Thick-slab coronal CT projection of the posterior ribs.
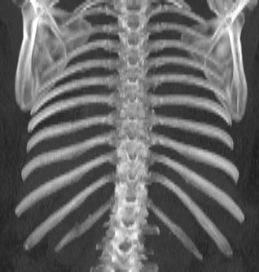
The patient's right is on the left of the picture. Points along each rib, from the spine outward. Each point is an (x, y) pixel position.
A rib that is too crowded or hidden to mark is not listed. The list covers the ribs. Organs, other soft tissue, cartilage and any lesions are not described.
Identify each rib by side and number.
Left rib 2: (161, 8) (202, 20)
Right rib 3: (103, 28)
Left rib 3: (162, 26) (183, 28)
Right rib 4: (103, 44) (82, 50)
Left rib 4: (161, 45) (181, 46)
Right rib 5: (103, 62) (82, 66) (62, 76)
Left rib 5: (161, 60) (182, 61)
Right rib 6: (102, 80) (82, 82) (61, 89)
Left rib 6: (161, 78) (182, 79) (202, 82)
Right rib 7: (102, 98) (82, 100) (61, 105)
Left rib 7: (161, 100) (182, 99) (202, 103)
Right rib 8: (102, 119) (82, 124) (61, 129)
Left rib 8: (161, 119) (182, 124) (202, 128)
Right rib 9: (102, 139) (81, 148) (61, 154)
Left rib 9: (161, 140) (181, 148) (202, 156)
Right rib 10: (102, 159) (81, 171) (60, 182)
Left rib 10: (161, 159) (181, 170) (202, 183)
Right rib 11: (102, 181) (80, 198) (57, 217)
Left rib 11: (160, 179) (180, 194) (199, 216)
Right rib 12: (99, 213) (76, 231)
Left rib 12: (158, 212) (176, 230) (193, 249)